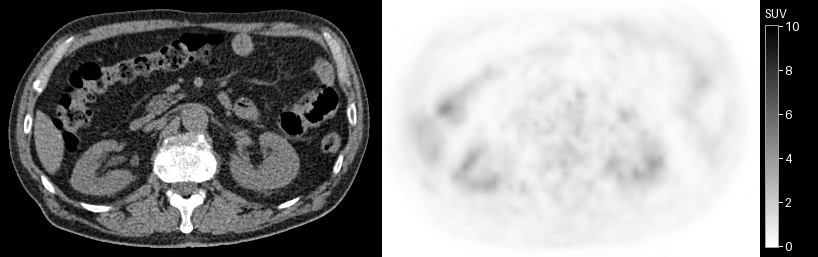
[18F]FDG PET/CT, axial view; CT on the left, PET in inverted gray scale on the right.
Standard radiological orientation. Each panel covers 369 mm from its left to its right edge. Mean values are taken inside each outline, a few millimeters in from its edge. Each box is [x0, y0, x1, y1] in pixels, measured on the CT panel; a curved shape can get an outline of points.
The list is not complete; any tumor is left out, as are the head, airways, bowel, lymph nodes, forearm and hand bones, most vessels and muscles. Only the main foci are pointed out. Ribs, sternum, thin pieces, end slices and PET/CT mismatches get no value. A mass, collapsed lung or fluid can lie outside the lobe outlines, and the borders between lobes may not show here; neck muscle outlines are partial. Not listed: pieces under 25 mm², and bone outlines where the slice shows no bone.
Abdominal level.
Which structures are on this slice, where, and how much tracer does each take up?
| Structure | Location | Uptake |
|---|---|---|
| left kidney | [231, 132, 299, 189] | mean SUV 1.8 |
| right kidney | [70, 140, 133, 194] | mean SUV 2.3 |
| liver | [34, 110, 63, 172] | mean SUV 1.9 |
| pancreas | [147, 93, 173, 114] | mean SUV 0.8 |
| aorta | [181, 104, 208, 131] | mean SUV 1.5 |
| IVC | [144, 121, 156, 129] | - |
| left paraspinal muscles | [194, 200, 262, 233] | mean SUV 0.7 |
| right paraspinal muscles | [106, 201, 177, 231] | mean SUV 0.6 |
| right psoas muscle | [147, 172, 156, 185] | - |
| vertebrae (parts of two levels) | [154, 147, 216, 182] and [166, 190, 171, 196] and [171, 195, 202, 233] | mean SUV 1.0 |
| right ribs | [24, 115, 31, 131] and [41, 177, 53, 191] and [81, 203, 108, 211] | - |
| left ribs | [348, 104, 356, 123] and [334, 155, 342, 171] and [280, 198, 299, 206] | - |